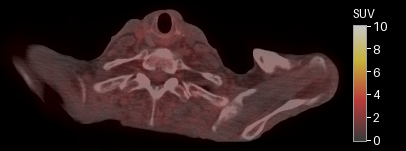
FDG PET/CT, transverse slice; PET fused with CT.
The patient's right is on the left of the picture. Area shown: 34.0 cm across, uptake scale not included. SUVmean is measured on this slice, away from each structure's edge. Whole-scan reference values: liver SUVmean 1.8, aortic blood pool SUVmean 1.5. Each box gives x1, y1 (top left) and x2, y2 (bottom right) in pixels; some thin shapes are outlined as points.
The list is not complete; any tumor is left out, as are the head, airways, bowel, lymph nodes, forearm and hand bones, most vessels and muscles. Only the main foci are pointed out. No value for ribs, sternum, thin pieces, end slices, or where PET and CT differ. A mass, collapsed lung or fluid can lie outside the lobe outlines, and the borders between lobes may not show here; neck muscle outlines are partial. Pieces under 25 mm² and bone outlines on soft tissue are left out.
Lower neck and top of the chest.
Right lobe of the thyroid at x1=145 y1=30 x2=153 y2=45. The left paraspinal muscles are at x1=159 y1=96 x2=186 y2=123, mean SUV 1.1. Right paraspinal muscles, x1=122 y1=91 x2=149 y2=118, mean SUV 1.1. The left clavicle is at x1=253 y1=48 x2=293 y2=72, mean SUV 0.9. Left scapula, outline 315,58 323,60 327,71 322,94 313,101 276,112 258,132 244,137 242,132 249,124 286,101 314,95 315,85 302,68 and outline 247,88 259,90 257,94 251,94 241,100 243,108 248,110 240,115 230,115 233,123 223,123 225,117 220,117 222,110 231,104 232,98, mean SUV 1.0. The vertebrae (parts of three levels) are at x1=158 y1=48 x2=172 y2=55 and x1=142 y1=53 x2=175 y2=73 and x1=122 y1=74 x2=147 y2=92 and x1=167 y1=79 x2=187 y2=101 and x1=144 y1=80 x2=170 y2=99, mean SUV 1.3. Right ribs: x1=104 y1=59 x2=127 y2=69 and x1=94 y1=75 x2=131 y2=92. Left ribs at x1=202 y1=73 x2=221 y2=84 and outline 183,82 203,88 216,96 224,97 226,103 211,103 203,96 196,95.